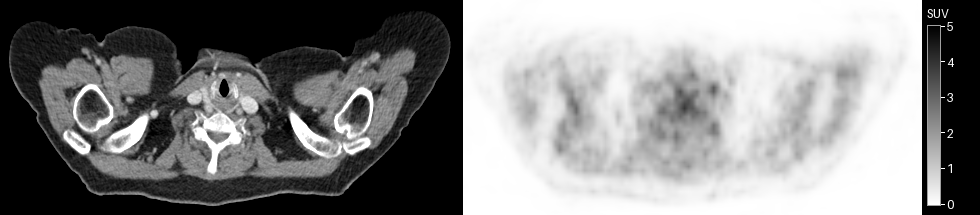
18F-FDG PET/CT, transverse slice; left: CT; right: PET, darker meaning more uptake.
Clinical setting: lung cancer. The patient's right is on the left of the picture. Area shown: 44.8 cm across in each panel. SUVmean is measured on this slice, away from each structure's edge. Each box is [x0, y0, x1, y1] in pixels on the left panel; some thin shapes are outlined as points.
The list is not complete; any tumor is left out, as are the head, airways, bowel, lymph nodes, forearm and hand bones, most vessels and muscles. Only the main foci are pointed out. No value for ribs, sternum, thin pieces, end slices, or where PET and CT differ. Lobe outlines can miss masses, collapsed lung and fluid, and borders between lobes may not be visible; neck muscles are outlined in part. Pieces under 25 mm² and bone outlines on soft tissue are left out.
Level of the lower cervical spine.
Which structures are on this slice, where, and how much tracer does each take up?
Outlined structures:
- Right thyroid lobe: [200, 87, 210, 104]
- Left deep back muscles (part): [221, 150, 248, 174]; SUVmean about 1.5
- Right deep back muscles (part): [181, 145, 205, 169]; SUVmean about 1.5
- Left clavicle: outline 290,112 315,134 332,142 338,141 341,145 339,152 323,155 307,147 293,127; SUVmean about 1.0
- Right clavicle: [103, 113, 148, 151]; SUVmean about 1.0
- Left humerus: [334, 87, 372, 140]; SUVmean about 0.8
- Right humerus: [73, 84, 113, 132]; SUVmean about 0.8
- Left scapula: [341, 137, 370, 154]; SUVmean about 1.1
- Right scapula: [65, 131, 89, 154]; SUVmean about 0.5
- Cervical vertebrae (parts of two levels): [193, 112, 245, 131] and outline 192,127 193,129 200,127 206,133 206,137 215,144 225,141 233,130 240,133 242,137 237,143 229,141 219,148 214,146 210,148 205,140 195,137 and [212, 147, 222, 152] and [209, 152, 217, 171]; SUVmean about 2.2